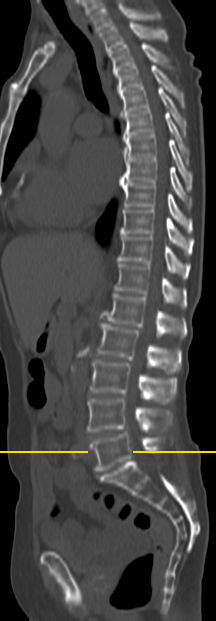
The yellow line on this side view shows where the following axial slice lies.
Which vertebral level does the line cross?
The line runs through the body of L5.
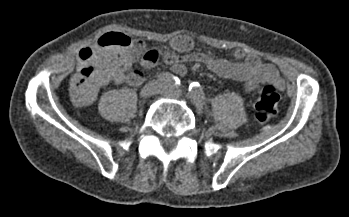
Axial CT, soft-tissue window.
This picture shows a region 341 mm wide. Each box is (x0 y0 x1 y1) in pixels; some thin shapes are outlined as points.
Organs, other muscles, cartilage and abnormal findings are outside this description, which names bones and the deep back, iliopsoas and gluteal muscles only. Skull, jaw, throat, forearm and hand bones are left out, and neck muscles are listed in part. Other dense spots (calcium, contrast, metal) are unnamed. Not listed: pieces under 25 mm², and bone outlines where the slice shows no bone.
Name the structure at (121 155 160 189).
Right deep back muscles.
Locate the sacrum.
At (204 141 220 155) and (120 141 131 149).
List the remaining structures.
Left deep back muscles: (170 162 206 194)
L5 vertebra: (146 99 194 135) and outline 152,139 157,139 160,149 167,156 183,142 193,158 170,158 164,171 164,162 156,155 143,157 144,148
Right ilium: outline 43,68 48,68 49,92 63,117 86,135 108,142 111,157 117,165 113,178 103,174 95,156 76,138 37,112 33,114 26,100 26,91 30,79
Left psoas: (210 95 243 129)
Right iliacus: (73 121 92 134)
Left iliacus: outline 292,99 290,118 279,132 257,143 245,146 237,144 238,139 254,135 261,128 279,121 286,114
Left gluteus medius: outline 314,110 319,113 319,138 308,157 260,177 235,178 244,165 299,135
Left ilium: outline 300,75 308,75 317,82 316,98 302,127 285,140 244,161 225,186 214,189 212,181 223,164 227,148 253,147 286,126 294,112
Right psoas: (100 88 137 121)
Right gluteus medius: outline 38,121 52,125 79,142 89,151 96,166 87,166 41,137 35,127